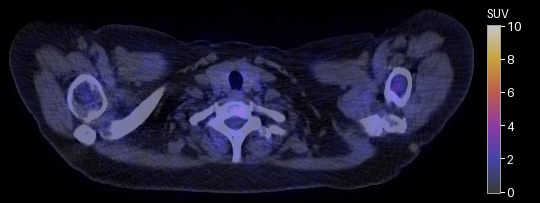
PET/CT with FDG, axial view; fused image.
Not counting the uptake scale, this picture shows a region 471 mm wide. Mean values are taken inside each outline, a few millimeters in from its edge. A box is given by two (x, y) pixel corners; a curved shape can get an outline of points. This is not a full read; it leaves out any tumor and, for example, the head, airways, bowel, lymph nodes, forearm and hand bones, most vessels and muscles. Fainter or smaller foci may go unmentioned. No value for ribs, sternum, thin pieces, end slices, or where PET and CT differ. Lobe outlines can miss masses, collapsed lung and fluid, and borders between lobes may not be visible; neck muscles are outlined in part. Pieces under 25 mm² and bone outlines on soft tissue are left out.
The slice passes through the thoracic inlet.
Left thyroid lobe (234, 66)-(258, 91): SUVmean about 1.3. Right thyroid lobe, (208, 65)-(233, 91), SUVmean about 1.1. Left deep back muscles (244, 134)-(270, 160): SUVmean about 1.0. Right deep back muscles, (199, 133)-(227, 158), SUVmean about 1.4. Left clavicle at (358, 115)-(382, 135). Right clavicle, outline (162, 87) (158, 100) (138, 125) (118, 137) (104, 135) (106, 123) (126, 118), SUVmean about 0.9. Left humerus (384, 67)-(411, 110): SUVmean about 1.8. The right humerus is at (67, 74)-(107, 122), SUVmean about 1.2. Left scapula, (379, 110)-(405, 133), SUVmean about 1.1. Right scapula, (75, 123)-(95, 144), SUVmean about 0.9. The vertebrae (parts of two levels) are at outline (228, 102) (247, 105) (250, 115) (260, 121) (244, 136) (240, 158) (236, 161) (233, 161) (230, 139) (215, 127) (205, 126) (205, 122) (215, 117) (219, 108) and (259, 127)-(270, 136), SUVmean about 1.7. Right rib: (190, 107)-(214, 124). Left ribs: (256, 108)-(284, 121) and (269, 124)-(283, 133).